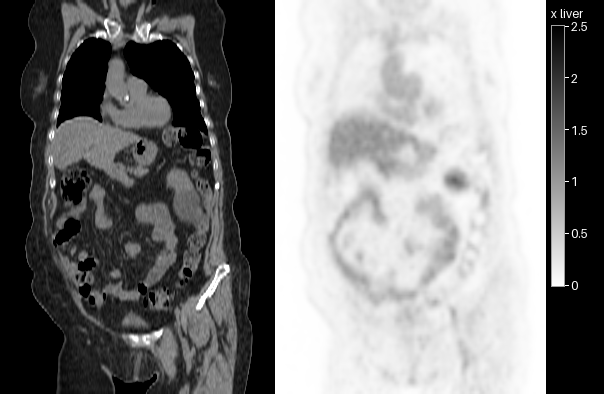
[18F]FDG PET/CT, coronal reformat; CT on the left, PET in inverted gray scale on the right.
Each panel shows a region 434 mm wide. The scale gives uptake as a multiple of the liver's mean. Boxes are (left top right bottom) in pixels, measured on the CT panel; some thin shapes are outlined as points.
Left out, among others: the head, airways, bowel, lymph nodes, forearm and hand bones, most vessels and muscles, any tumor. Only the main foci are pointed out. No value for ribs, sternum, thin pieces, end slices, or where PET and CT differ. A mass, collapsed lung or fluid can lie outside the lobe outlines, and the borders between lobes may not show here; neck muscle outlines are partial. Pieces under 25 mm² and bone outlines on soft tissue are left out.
The plane lies in the front part of the trunk.
Urinary bladder (122 316 146 327): peak uptake 0.7 times the liver's mean. Left kidney, (166 169 189 190), mean uptake 1.3 times the liver's. The liver is at (53 116 140 171), mean uptake on this slice 0.9 times the whole liver's mean. The left lower lobe is at (177 103 206 130). Right middle lobe, (57 88 103 124), mean uptake 0.3 times the liver's. Left upper lobe (125 41 197 124): mean uptake 0.1 times the liver's. Right upper lobe, (62 38 110 93), mean uptake 0.2 times the liver's. Pancreas at (127 166 148 177). Stomach, (133 138 157 165) and (104 166 122 177), mean uptake 0.6 times the liver's. Myocardium (135 94 171 127): mean uptake 0.4 times the liver's. Right atrium (98 91 115 121): mean uptake 0.5 times the liver's. Left ventricle (144 100 167 124): mean uptake 0.5 times the liver's. The right ventricle is at (113 91 146 130), mean uptake 0.6 times the liver's. Aorta (105 56 127 102): mean uptake 0.7 times the liver's. Left external iliac or femoral artery: (174 310 179 315). Left external iliac or femoral vein at (175 313 179 330). The pulmonary artery is at (127 78 146 90), mean uptake 0.7 times the liver's. Left gluteus medius at (221 281 229 312). Left gluteus minimus: (210 285 222 315). Left iliopsoas (181 278 212 346): mean uptake 0.3 times the liver's. The left ilium is at outline 224,263 225,266 228,266 228,271 223,277 219,278 217,287 211,296 206,296 200,309 197,309 199,300 211,287 217,269 219,266 223,266, mean uptake 0.3 times the liver's. The left pubic bone near the pubic tubercle is at (143 331 161 343). Right pubic bone near the pubic tubercle at (130 335 137 343). The left clavicle is at (136 25 149 40), mean uptake 0.4 times the liver's. The right clavicle is at (105 22 119 37), mean uptake 0.4 times the liver's. Sternum: (135 34 136 40). Right ribs: (95 31 102 37) and (78 41 81 46) and (65 56 68 65) and (59 75 61 80) and (57 94 59 99) and (54 113 58 118) and (49 131 53 140) and (48 156 51 165) and (50 178 54 187). Left ribs at (157 34 161 40) and (177 44 181 49) and (188 56 192 62) and (194 72 197 77) and (196 84 199 93) and (200 100 203 108) and (204 119 208 127) and (210 138 214 143) and (214 159 217 168) and (217 181 219 187).